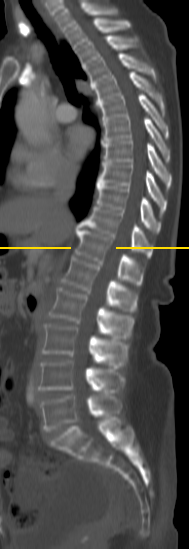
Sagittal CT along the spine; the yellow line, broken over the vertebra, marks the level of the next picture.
Level: T12.
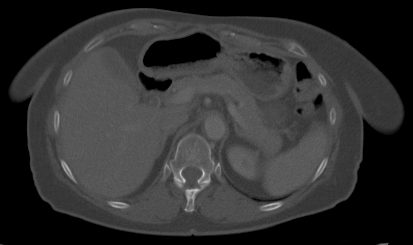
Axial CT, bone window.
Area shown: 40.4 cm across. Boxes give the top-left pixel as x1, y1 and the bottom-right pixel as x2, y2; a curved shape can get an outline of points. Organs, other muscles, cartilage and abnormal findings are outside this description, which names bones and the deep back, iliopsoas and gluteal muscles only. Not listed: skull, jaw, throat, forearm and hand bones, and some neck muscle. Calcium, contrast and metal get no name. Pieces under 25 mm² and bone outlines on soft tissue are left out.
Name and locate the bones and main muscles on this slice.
Structures:
- Part of T11: x1=184 y1=184 x2=206 y2=211 and x1=175 y1=183 x2=183 y2=188
- T12: x1=170 y1=134 x2=214 y2=183
- Left rib 7: x1=289 y1=44 x2=306 y2=56
- Left rib 8: x1=318 y1=74 x2=325 y2=85
- Left rib 9: x1=330 y1=109 x2=334 y2=123
- Left rib 10: x1=312 y1=158 x2=326 y2=182
- Left rib 11: x1=259 y1=203 x2=282 y2=210
- Left rib 12: x1=215 y1=164 x2=220 y2=176
- Right rib 7: x1=84 y1=38 x2=101 y2=51
- Right rib 8: x1=64 y1=70 x2=71 y2=85
- Right rib 9: x1=55 y1=110 x2=58 y2=131
- Right rib 10: x1=61 y1=161 x2=77 y2=183
- Right rib 11: x1=109 y1=201 x2=128 y2=208
- Right rib 12: x1=164 y1=164 x2=169 y2=177
- Left paraspinal muscles: x1=198 y1=189 x2=254 y2=219
- Right paraspinal muscles: x1=133 y1=187 x2=183 y2=219